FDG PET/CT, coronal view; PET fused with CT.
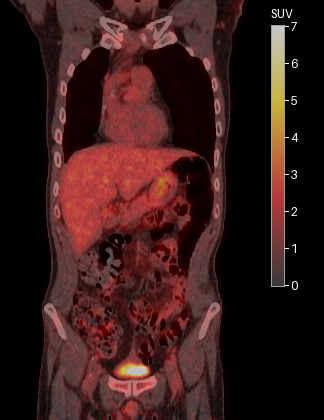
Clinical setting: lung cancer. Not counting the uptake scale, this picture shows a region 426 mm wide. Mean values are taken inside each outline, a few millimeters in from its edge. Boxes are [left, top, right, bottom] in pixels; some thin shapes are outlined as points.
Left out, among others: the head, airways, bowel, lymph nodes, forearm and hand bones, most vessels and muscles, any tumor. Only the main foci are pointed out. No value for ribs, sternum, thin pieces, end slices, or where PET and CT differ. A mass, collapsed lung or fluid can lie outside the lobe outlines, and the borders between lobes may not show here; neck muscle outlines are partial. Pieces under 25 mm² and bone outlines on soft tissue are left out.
The plane lies in the front part of the trunk.
On this slice:
Urinary bladder: [113, 362, 149, 378]; peak above SUV 7, the top of the scale
Liver: [59, 142, 183, 258]; SUVmean 2.4
Left lower lobe: [174, 135, 214, 170]; SUVmean 0.3
Right lower lobe: [62, 86, 101, 160]; SUVmean 0.4
Right middle lobe: [71, 133, 87, 145] and [67, 84, 77, 91] and [96, 101, 98, 125]
Left upper lobe: [143, 45, 214, 141]; SUVmean 0.4
Right upper lobe: [69, 49, 108, 87]; SUVmean 0.4
Pancreas: [120, 195, 150, 224]; SUVmean 1.9
Stomach: [149, 171, 177, 205]; SUVmean 2.6; in or next to it: peak SUV 4.1 in this picture
Myocardium: [133, 99, 169, 143]; SUVmean 1.2
Right atrium: [100, 90, 117, 125]; SUVmean 1.4
Left ventricle: [140, 109, 164, 140]; SUVmean 1.5
Right ventricle: [106, 81, 148, 145]; SUVmean 1.6
Left external iliac or femoral artery: outline 171,352 176,358 176,368 181,381 181,389 178,389 176,385 175,367 170,357
Right femoral artery: [82, 375, 89, 391]
Right external iliac or femoral artery: [90, 354, 97, 366]
Left external iliac or femoral vein: [164, 358, 175, 389]; SUVmean 1.2
Right external iliac or femoral vein: [88, 362, 100, 389]
Portal and splenic vein: [111, 186, 116, 192]
Pulmonary artery: [131, 66, 152, 91]; SUVmean 1.6
Left gluteus minimus: [206, 322, 213, 336]
Right gluteus minimus: [50, 321, 56, 344]
Left iliopsoas: [179, 317, 203, 383]; SUVmean 0.8
Right iliopsoas: [62, 326, 87, 385]; SUVmean 0.8
Left pubic bone: [133, 375, 155, 395]; SUVmean 1.9
Left ilium: outline 212,302 216,302 219,308 209,319 204,335 198,338; SUVmean 1.1
Right pubic bone: [109, 377, 130, 396]; SUVmean 1.9
Right ilium: outline 45,304 52,304 54,307 56,316 61,322 65,338 59,335 55,322 45,310; SUVmean 1.0
Left clavicle: [146, 15, 170, 40]; SUVmean 0.9
Right clavicle: [99, 17, 125, 40]; SUVmean 1.0
Sternum: [142, 34, 145, 40]
Right ribs: [100, 34, 111, 48] and [82, 49, 89, 59] and [67, 64, 73, 76] and [60, 82, 65, 95] and [59, 109, 64, 121] and [55, 129, 61, 141] and [54, 152, 59, 166] and [53, 182, 56, 194] and [54, 204, 58, 216]
Left ribs: [163, 32, 175, 46] and [186, 47, 192, 55] and [203, 58, 209, 70] and [212, 79, 216, 91] and [214, 99, 219, 113] and [215, 122, 220, 134] and [214, 150, 218, 164] and [214, 178, 218, 188] and [214, 204, 218, 216]